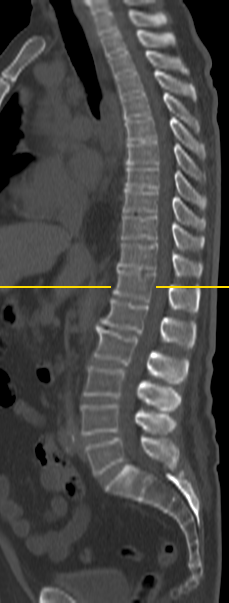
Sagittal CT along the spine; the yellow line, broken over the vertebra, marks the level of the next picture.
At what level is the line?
The line runs through the body of T12.
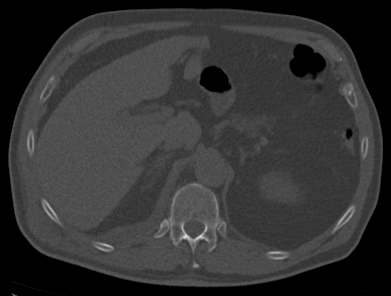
Transverse CT slice, bone window.
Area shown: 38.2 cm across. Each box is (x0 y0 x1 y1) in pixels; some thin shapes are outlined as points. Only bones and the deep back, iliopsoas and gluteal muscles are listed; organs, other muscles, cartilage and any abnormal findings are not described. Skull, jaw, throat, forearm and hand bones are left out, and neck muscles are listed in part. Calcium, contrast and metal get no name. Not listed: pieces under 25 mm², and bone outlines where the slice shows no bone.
On this slice:
T12 vertebra: (170 183 218 252) and (193 263 198 268)
Left 8th rib: (342 84 357 106)
Left 9th rib: (362 135 367 157)
Left 10th rib: (333 204 355 231)
Left 11th rib: (268 252 289 259)
Left 12th rib: (217 222 225 234)
Right 8th rib: (41 76 53 100)
Right 9th rib: (27 129 33 154)
Right 10th rib: (42 198 60 223)
Right 11th rib: (93 241 112 251)
Right 12th rib: (154 220 168 237)
Left deep back muscles: (199 244 266 271)
Right deep back muscles: (121 240 187 266)